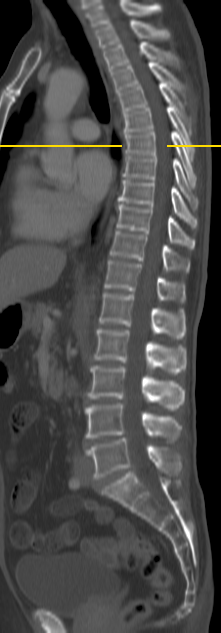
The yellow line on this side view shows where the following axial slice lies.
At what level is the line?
The slice is at T7.
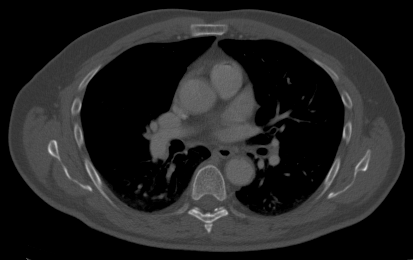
CT, axial slice, bone window.
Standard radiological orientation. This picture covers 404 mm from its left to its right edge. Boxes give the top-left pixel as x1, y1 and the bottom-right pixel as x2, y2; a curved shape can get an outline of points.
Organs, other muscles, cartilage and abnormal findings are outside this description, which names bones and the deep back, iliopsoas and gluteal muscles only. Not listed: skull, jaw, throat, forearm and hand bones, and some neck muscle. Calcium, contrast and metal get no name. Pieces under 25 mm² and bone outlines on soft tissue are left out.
The part of T6 is at x1=205 y1=223 x2=212 y2=231. T7 vertebra at x1=193 y1=165 x2=225 y2=201 and x1=188 y1=209 x2=227 y2=222. The left 4th rib is at x1=314 y1=60 x2=338 y2=79. Left 5th rib at x1=342 y1=92 x2=352 y2=108. The left 6th rib is at x1=343 y1=123 x2=350 y2=144. Left 7th rib at x1=317 y1=158 x2=339 y2=197. Right 4th rib: x1=79 y1=66 x2=99 y2=90. The right 5th rib is at x1=71 y1=98 x2=81 y2=114. Right 6th rib: x1=74 y1=125 x2=82 y2=147. Right 7th rib at x1=85 y1=160 x2=115 y2=205. Right 8th rib at x1=175 y1=202 x2=188 y2=213. Sternum at x1=192 y1=24 x2=226 y2=35. Left scapula: outline 368,150 370,152 370,158 367,168 359,171 356,174 352,183 344,192 332,197 328,197 334,188 339,188 341,186 345,187 353,180 355,166. Right scapula: outline 51,140 56,141 60,159 69,175 78,182 90,186 91,190 83,188 66,175 59,160 48,152 48,144. Left deep back muscles at x1=214 y1=218 x2=253 y2=237. Right deep back muscles: x1=166 y1=217 x2=202 y2=236.